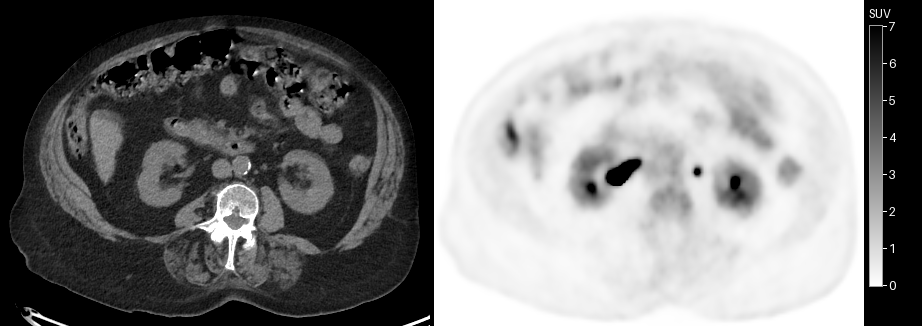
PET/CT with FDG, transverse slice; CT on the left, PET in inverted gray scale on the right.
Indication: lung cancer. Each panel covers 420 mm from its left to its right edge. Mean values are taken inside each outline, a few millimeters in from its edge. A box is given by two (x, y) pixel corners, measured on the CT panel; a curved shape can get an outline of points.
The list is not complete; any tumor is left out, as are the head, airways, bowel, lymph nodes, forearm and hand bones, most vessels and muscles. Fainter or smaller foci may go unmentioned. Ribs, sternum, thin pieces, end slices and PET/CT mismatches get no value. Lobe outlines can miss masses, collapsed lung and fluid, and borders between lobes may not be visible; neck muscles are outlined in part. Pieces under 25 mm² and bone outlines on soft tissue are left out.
The slice passes through the abdomen.
Left kidney (279, 151)-(333, 214): mean SUV 3.1. Right kidney (137, 141)-(184, 206): mean SUV 3.6. The liver is at (90, 115)-(122, 183). Pancreas: (193, 123)-(218, 142). Aorta, (231, 155)-(250, 174), mean SUV 2.4. IVC (211, 158)-(232, 177): mean SUV 2.2. Left paraspinal muscles (237, 243)-(297, 285): mean SUV 0.8. Right paraspinal muscles, (164, 239)-(224, 285), mean SUV 0.5. Left psoas muscle, (261, 189)-(282, 230), mean SUV 0.7. Right psoas muscle, (176, 196)-(204, 228), mean SUV 0.5. Vertebrae (parts of two levels) outline (234, 184) (243, 185) (254, 193) (257, 212) (252, 220) (249, 240) (241, 235) (235, 240) (231, 269) (226, 267) (228, 237) (217, 233) (212, 238) (209, 231) (196, 226) (214, 217) (219, 193) and (216, 234)-(223, 240): mean SUV 2.3.
On PET there is increased uptake at (292, 174)-(315, 203), in or next to the left kidney (peak above the display maximum of SUV 7). Increased uptake in or close to the right kidney lies at (149, 180)-(163, 197) and (171, 159)-(207, 185); highest among them: peak above the display maximum of SUV 7.
There is also increased uptake at (73, 126)-(82, 142) (SUV up to 6.3 here), outside the named organs. Uptake is also increased at (260, 167)-(266, 175) (peak above the display maximum of SUV 7).